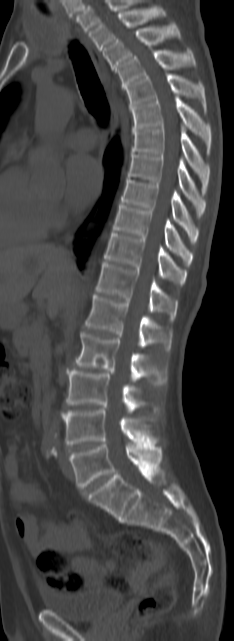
CT, side view through the middle of the spine, bone window.
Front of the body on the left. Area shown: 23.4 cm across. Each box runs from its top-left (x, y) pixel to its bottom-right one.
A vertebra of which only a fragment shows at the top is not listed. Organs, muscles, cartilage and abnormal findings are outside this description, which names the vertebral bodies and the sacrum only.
[{"structure": "C7", "location": "(64, 0) to (83, 13) (only partly shown)"}, {"structure": "T1", "location": "(78, 10) to (97, 29)"}, {"structure": "T2", "location": "(91, 27) to (112, 46)"}, {"structure": "T3", "location": "(104, 43) to (127, 66)"}, {"structure": "T4", "location": "(117, 60) to (142, 83)"}, {"structure": "T5", "location": "(126, 80) to (154, 103)"}, {"structure": "T6", "location": "(132, 104) to (162, 128)"}, {"structure": "T7", "location": "(135, 129) to (164, 154)"}, {"structure": "T8", "location": "(130, 155) to (163, 182)"}, {"structure": "T9", "location": "(123, 182) to (158, 207)"}, {"structure": "T10", "location": "(115, 208) to (151, 235)"}, {"structure": "T11", "location": "(106, 235) to (144, 265)"}, {"structure": "T12", "location": "(98, 264) to (136, 297)"}, {"structure": "L1", "location": "(88, 298) to (127, 333)"}, {"structure": "L2", "location": "(78, 335) to (118, 367)"}, {"structure": "L3", "location": "(68, 371) to (108, 404)"}, {"structure": "L4", "location": "(65, 410) to (105, 443)"}, {"structure": "L5", "location": "(71, 447) to (112, 485)"}, {"structure": "sacrum and coccyx", "location": "(88, 472) to (212, 615)"}]